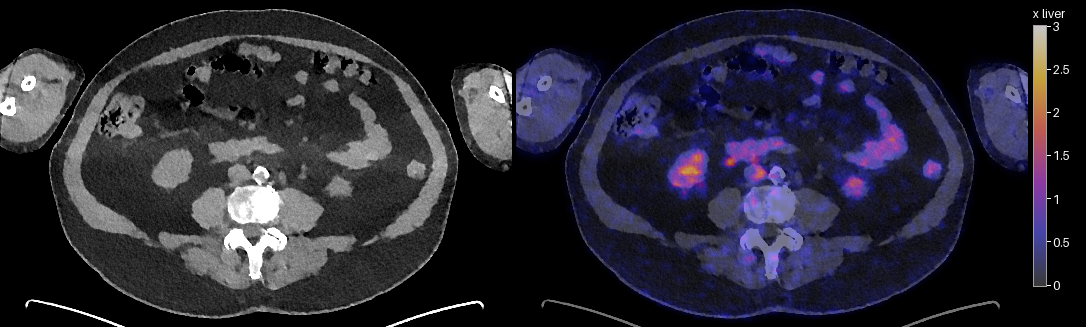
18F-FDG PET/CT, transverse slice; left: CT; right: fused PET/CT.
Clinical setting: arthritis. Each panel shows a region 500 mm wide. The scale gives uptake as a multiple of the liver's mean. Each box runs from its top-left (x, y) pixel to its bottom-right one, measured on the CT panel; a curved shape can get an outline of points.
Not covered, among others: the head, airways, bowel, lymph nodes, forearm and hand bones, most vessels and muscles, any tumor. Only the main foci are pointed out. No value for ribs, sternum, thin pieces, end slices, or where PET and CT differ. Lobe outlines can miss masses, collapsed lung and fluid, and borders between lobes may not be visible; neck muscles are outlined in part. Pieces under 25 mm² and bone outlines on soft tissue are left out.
Abdominal level.
Anatomy and uptake:
Left kidney: (330, 179) to (349, 193)
Right kidney: (153, 150) to (191, 186); mean uptake 1.5 times the liver's
Aorta: (253, 167) to (269, 181)
Inferior vena cava: (229, 165) to (249, 183); mean uptake 1.2 times the liver's
Left deep back muscles: (266, 242) to (323, 285); mean uptake 0.3 times the liver's
Right deep back muscles: (186, 243) to (247, 285); mean uptake 0.3 times the liver's
Left psoas: (283, 189) to (317, 228); mean uptake 0.2 times the liver's
Right psoas: (194, 189) to (225, 227); mean uptake 0.2 times the liver's
Vertebrae (parts of two levels): (227, 187) to (271, 222) and (267, 228) to (286, 247) and (224, 230) to (241, 247) and outline (239, 234) (253, 248) (264, 236) (274, 237) (281, 245) (280, 250) (264, 248) (257, 278) (250, 275) (249, 256) (244, 248) (230, 247) (230, 242); mean uptake 0.5 times the liver's
Increased uptake in or close to the right kidney lies at (166, 167) to (181, 173); peak uptake 2.3 times the liver's mean.